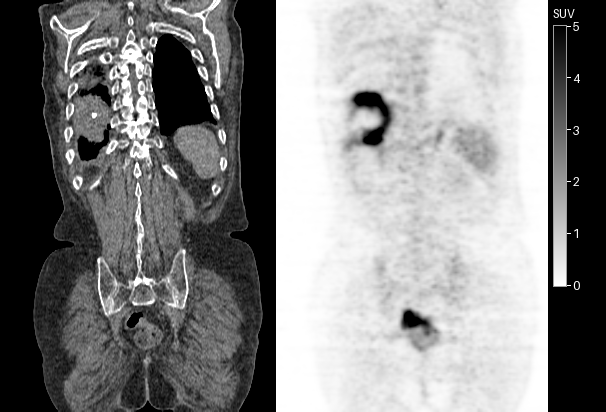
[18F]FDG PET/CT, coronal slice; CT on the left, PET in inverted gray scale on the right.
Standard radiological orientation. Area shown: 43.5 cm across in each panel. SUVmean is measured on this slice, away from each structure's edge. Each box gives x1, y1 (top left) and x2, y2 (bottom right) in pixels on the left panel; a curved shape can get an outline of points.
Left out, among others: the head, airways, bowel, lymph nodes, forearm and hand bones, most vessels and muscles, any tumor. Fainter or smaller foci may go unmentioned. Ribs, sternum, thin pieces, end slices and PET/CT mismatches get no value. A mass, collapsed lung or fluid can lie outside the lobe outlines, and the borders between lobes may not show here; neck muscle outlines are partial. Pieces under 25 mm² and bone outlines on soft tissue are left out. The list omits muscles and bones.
The plane lies in the back part of the trunk.
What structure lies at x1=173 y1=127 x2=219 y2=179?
Spleen, SUVmean 1.7.
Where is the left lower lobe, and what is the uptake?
At x1=152 y1=34 x2=215 y2=124 and x1=169 y1=127 x2=176 y2=132; SUVmean 0.4.
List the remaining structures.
Right lower lobe: x1=79 y1=148 x2=96 y2=158 and x1=92 y1=67 x2=103 y2=76 and x1=94 y1=82 x2=104 y2=87
Increased uptake in the chest, right of the midline covers x1=75 y1=90 x2=115 y2=145 (peak above SUV 5, the top of the scale).
Further areas of uptake in the abdomen or pelvis: x1=127 y1=311 x2=151 y2=327; peak above SUV 5, the top of the scale.